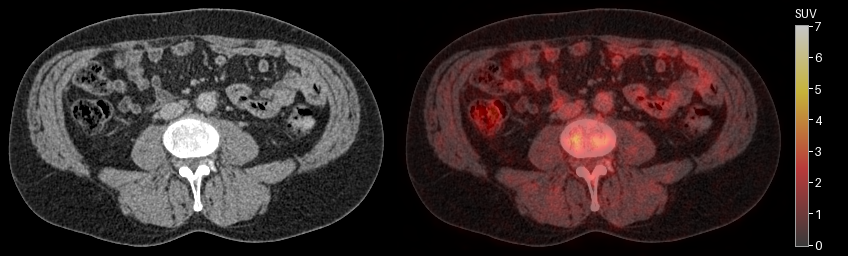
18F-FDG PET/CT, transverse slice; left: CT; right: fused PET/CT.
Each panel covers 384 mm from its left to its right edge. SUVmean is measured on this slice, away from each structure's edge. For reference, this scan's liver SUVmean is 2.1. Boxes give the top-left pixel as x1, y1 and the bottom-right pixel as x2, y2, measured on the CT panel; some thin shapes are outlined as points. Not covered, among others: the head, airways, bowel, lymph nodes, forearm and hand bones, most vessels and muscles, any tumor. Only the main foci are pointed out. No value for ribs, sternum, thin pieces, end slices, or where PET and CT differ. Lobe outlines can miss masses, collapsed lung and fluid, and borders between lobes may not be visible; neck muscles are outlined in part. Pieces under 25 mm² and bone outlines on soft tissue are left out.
Abdomen.
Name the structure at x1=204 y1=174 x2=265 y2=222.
Left paraspinal muscles, mean SUV 0.9.
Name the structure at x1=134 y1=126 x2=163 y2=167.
Right psoas muscle, mean SUV 1.0.
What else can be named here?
Aorta: x1=197 y1=92 x2=216 y2=111; mean SUV 1.8, similar to the liver
Left psoas muscle: x1=221 y1=122 x2=256 y2=162; mean SUV 1.2
IVC: x1=160 y1=102 x2=183 y2=119; mean SUV 1.8, similar to the liver
Right paraspinal muscles: x1=121 y1=179 x2=191 y2=224; mean SUV 1.0
Vertebrae (parts of two levels): x1=163 y1=120 x2=217 y2=158 and x1=209 y1=162 x2=216 y2=170 and outline 200,166 207,166 208,173 200,177 200,210 195,210 191,182 180,173 180,169 190,169 194,175; mean SUV 2.5